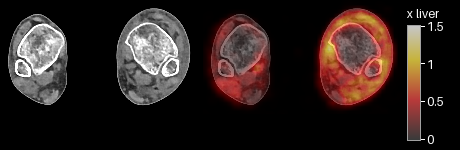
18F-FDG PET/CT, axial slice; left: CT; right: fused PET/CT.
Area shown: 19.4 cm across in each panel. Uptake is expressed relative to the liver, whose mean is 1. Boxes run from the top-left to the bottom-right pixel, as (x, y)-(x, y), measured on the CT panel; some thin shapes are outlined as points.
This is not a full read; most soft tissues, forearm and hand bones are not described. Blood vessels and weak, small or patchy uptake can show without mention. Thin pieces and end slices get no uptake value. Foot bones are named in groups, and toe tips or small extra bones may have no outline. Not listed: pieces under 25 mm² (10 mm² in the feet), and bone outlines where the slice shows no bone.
The slice passes through the lower legs.
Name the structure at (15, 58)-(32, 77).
Right fibula, about 0.2 x liver.
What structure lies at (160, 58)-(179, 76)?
Left fibula.
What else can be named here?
Left tibia: (125, 23)-(178, 74); about 0.1 x liver
Right tibia: (16, 23)-(63, 72); about 0.1 x liver
Focal uptake in the left lower leg, next to the left tibia, at (120, 39)-(130, 60): up to 1.2 x liver. Focal uptake in the left lower leg, next to the left tibia, at (149, 14)-(173, 24): up to 1.0 x liver. There is a focus of increased uptake in the left lower leg, next to the left tibia (up to 1.0 x liver), at (133, 18)-(144, 25). Focal uptake in the left lower leg, next to the left fibula, at (176, 58)-(185, 77): up to 1.0 x liver. Blood vessels and other physiologic uptake can look like this, as can disease.